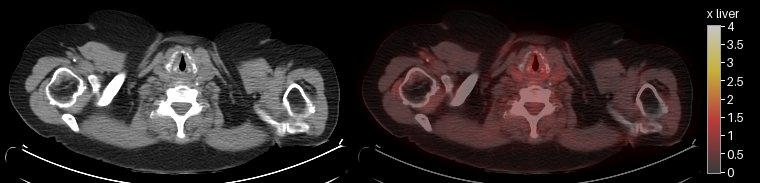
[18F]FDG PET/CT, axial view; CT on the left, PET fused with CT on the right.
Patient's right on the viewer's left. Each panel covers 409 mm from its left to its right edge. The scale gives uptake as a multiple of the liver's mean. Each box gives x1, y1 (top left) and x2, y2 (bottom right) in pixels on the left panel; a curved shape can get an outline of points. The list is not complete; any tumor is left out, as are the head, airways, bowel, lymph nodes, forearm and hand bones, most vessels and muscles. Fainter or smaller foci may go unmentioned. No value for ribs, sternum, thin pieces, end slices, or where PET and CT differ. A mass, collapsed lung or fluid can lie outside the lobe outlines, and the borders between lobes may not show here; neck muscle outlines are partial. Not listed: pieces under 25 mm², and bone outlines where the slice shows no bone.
Lower neck.
| Structure | Location | Uptake |
|---|---|---|
| left paraspinal muscles (part) | x1=186 y1=115 x2=207 y2=134 | about 0.5 x liver |
| right paraspinal muscles (part) | x1=151 y1=117 x2=174 y2=135 | about 0.4 x liver |
| left clavicle | x1=270 y1=121 x2=285 y2=132 | - |
| right clavicle | x1=94 y1=76 x2=122 y2=106 | - |
| left humerus | x1=284 y1=83 x2=313 y2=119 | about 0.1 x liver |
| right humerus | x1=46 y1=67 x2=84 y2=107 | about 0.2 x liver |
| left scapula | x1=285 y1=118 x2=307 y2=131 | - |
| right scapula | x1=61 y1=113 x2=77 y2=129 and x1=89 y1=76 x2=99 y2=95 | - |
| vertebrae (parts of three levels) | x1=167 y1=86 x2=197 y2=97 and outline 168,94 180,98 195,96 197,103 208,105 184,120 183,136 177,135 176,121 170,115 160,113 159,106 154,103 157,100 166,101 and x1=150 y1=111 x2=158 y2=117 | - |